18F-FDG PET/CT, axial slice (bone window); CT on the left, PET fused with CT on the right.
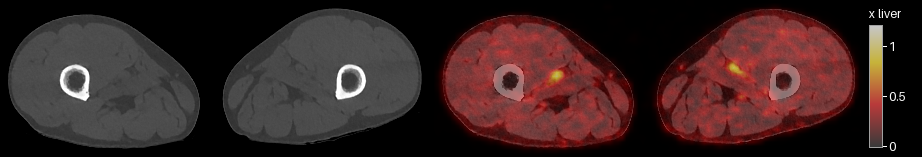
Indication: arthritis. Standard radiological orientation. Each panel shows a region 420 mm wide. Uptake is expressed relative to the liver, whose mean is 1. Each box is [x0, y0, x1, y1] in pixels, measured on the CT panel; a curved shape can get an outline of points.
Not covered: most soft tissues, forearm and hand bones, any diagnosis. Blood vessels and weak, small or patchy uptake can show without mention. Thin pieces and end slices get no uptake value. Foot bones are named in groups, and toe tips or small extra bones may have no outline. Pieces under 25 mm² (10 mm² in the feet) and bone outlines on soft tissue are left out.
The slice passes through the thighs.
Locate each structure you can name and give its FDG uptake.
Anatomy and uptake:
- Left femur: [335, 61, 366, 99]; mean uptake 0.1 times the liver's
- Right femur: [59, 63, 90, 100]; mean uptake 0.1 times the liver's